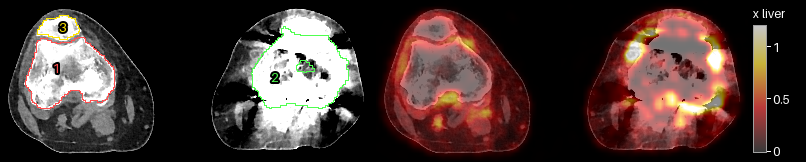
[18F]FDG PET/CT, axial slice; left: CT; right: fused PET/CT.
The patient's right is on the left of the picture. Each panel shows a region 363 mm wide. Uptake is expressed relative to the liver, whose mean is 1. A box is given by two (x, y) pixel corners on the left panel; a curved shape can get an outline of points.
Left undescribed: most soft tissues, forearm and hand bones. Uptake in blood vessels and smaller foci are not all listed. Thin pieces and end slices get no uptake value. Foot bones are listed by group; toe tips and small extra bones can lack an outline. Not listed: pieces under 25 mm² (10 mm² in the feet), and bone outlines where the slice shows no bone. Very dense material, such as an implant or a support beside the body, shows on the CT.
Level of the knees.
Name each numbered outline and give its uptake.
1: right femur, mean uptake 0.1 times the liver's outside the focus
2: left femur, mean uptake 0.1 times the liver's outside the foci
3: right patella, mean uptake 0.1 times the liver's
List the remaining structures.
Left patella: (284, 15)-(331, 34); mean uptake 0.2 times the liver's
A focus of increased uptake lies at the edge of the left femur, at (325, 36)-(346, 71); peak above 1.2 times the liver's mean, the top of the scale. A focus of increased uptake lies in the left knee region, next to the left femur, at (249, 29)-(282, 61); peak above 1.2 times the liver's mean, the top of the scale. There is a focus of increased uptake in the left knee region, next to the left femur (peak above 1.2 times the liver's mean, the top of the scale), at (301, 86)-(346, 113). A focus of increased uptake lies in the left femur, at (291, 94)-(299, 104); peak uptake 1.1 times the liver's mean. There is a focus of increased uptake at the edge of the right femur (peak uptake 0.9 times the liver's mean), at (89, 42)-(94, 46). Blood vessels and other physiologic uptake can look like this, as can disease.